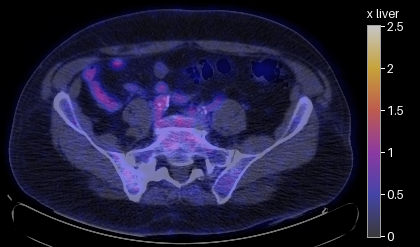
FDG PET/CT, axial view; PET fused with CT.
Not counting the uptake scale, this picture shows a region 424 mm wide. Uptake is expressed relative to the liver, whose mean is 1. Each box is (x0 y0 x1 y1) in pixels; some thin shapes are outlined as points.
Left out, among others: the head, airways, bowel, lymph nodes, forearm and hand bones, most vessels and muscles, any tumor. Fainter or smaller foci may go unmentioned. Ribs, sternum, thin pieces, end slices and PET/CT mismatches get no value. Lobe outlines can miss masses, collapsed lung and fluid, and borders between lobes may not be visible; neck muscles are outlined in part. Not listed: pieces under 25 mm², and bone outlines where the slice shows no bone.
Pelvic level.
Left iliac artery at (197 102 217 113). Right iliac artery at (155 95 168 107). Left iliac vein: (185 110 206 123). Right iliac vein at (151 106 161 120). The left paraspinal muscles are at (185 184 211 204), about 0.4 x liver. Right paraspinal muscles (145 183 174 204): about 0.3 x liver. Left gluteus maximus (236 181 274 202): about 0.2 x liver. The right gluteus maximus is at (88 181 121 198). The left gluteus medius is at outline 312,119 316,123 315,143 312,153 305,161 255,182 243,182 245,175 256,163 293,140, about 0.2 x liver. Right gluteus medius, outline 53,115 114,169 119,178 117,185 111,185 76,166 64,155 52,139, about 0.2 x liver. Left psoas muscle (211 100 245 132): about 0.2 x liver. The left iliacus muscle is at outline 291,104 294,105 293,113 280,137 261,148 242,150 242,144 248,139 271,134, about 0.2 x liver. Right psoas muscle (123 100 150 134): about 0.2 x liver. The right iliacus muscle is at outline 81,116 87,120 93,135 111,136 117,140 119,148 109,148 97,142 82,125. Left iliac bone outline 303,97 310,101 312,107 301,129 252,162 238,179 229,197 218,203 212,191 213,185 232,162 235,153 260,153 281,138 287,132 297,104: about 0.5 x liver. The right iliac bone is at outline 60,92 68,96 73,115 81,128 101,148 123,154 128,164 147,179 137,201 129,198 113,163 60,116 54,107 54,99, about 0.5 x liver. Sacrum, (126 127 233 187), about 0.6 x liver.